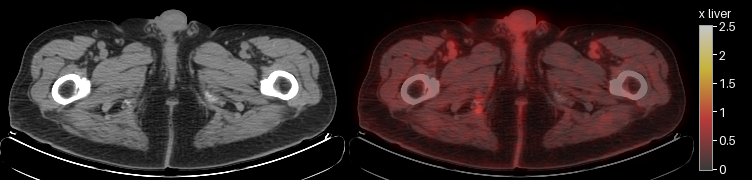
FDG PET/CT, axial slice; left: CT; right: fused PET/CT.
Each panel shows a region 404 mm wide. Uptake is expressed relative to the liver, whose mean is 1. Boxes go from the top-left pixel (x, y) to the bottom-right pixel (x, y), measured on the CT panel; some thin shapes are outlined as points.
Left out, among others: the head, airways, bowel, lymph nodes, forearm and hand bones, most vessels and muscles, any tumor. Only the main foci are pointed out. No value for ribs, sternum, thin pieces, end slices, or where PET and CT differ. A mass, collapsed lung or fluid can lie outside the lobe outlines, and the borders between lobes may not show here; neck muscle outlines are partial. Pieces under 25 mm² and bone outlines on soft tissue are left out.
Upper thighs.
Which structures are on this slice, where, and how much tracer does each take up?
Left gluteus maximus (196, 106) to (285, 148): mean uptake 0.3 times the liver's. Right gluteus maximus, (60, 110) to (146, 147), mean uptake 0.4 times the liver's. The left femur is at (260, 70) to (298, 100), mean uptake 0.3 times the liver's. The right femur is at (51, 73) to (90, 104), mean uptake 0.3 times the liver's.